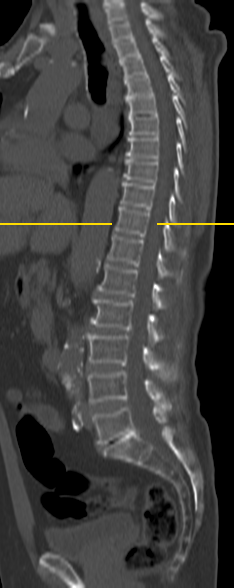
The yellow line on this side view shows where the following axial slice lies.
The line crosses the T11 vertebral body.
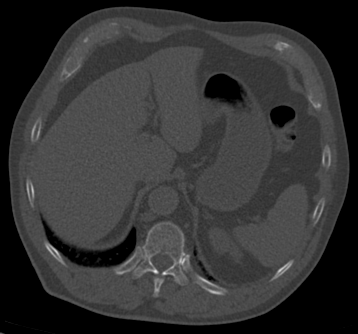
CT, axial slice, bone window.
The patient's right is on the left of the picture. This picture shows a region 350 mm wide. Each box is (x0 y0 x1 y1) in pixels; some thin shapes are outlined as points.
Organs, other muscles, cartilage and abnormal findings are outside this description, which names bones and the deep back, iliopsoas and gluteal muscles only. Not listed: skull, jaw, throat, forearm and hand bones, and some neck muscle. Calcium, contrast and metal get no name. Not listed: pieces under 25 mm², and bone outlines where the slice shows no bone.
Anatomy:
Part of T10: (154 277 164 295)
T11 vertebra: (132 222 187 285)
Left 7th rib: (312 101 320 110)
Left 8th rib: (322 146 329 169)
Left 9th rib: (311 198 324 225)
Left 10th rib: (269 261 291 280)
Left 11th rib: (191 275 225 294) and (183 256 189 272)
Right 7th rib: (61 52 80 80)
Right 8th rib: (32 119 40 142)
Right 9th rib: (27 180 34 206)
Right 10th rib: (47 243 65 264)
Right 11th rib: (113 248 141 273)
Left deep back muscles: (162 280 227 311)
Right deep back muscles: (83 276 151 302)